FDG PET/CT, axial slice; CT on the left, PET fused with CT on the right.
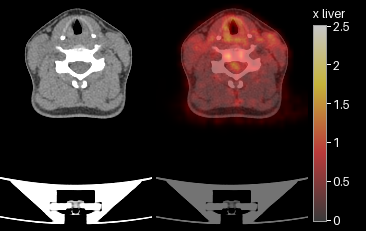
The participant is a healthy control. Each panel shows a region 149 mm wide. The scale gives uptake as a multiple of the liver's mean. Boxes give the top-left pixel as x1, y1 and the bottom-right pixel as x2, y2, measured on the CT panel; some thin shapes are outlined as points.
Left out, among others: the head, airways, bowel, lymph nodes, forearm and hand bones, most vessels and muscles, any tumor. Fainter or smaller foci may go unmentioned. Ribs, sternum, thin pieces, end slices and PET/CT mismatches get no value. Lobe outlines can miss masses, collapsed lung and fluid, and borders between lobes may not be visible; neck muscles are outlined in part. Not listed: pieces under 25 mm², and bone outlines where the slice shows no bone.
The slice passes through the middle of the neck.
Outlined structures:
Cervical vertebra: x1=56 y1=45 x2=102 y2=79